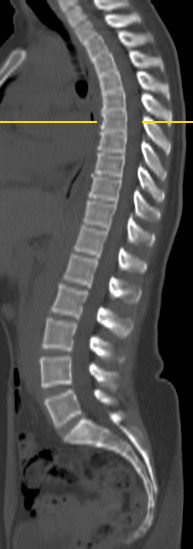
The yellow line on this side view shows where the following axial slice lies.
The slice is at T7.
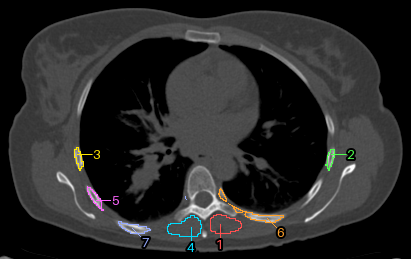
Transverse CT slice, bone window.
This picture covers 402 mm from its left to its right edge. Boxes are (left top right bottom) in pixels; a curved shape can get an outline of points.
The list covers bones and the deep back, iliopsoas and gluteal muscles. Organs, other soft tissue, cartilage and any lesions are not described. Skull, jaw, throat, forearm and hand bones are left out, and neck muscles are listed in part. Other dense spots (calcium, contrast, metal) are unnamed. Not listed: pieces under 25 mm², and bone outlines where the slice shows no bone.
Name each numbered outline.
1: left deep back muscles
2: left 5th rib
3: right 5th rib
4: right deep back muscles
5: right 6th rib
6: left 7th rib
7: right 7th rib
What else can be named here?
Part of T6: (202 231 206 237)
T7 vertebra: outline 196,166 206,167 214,180 215,197 234,209 235,216 215,210 204,219 195,213 188,213 181,220 175,219 175,215 190,203 188,175
Left 3rd rib: (259 44 309 86)
Left 4th rib: (325 115 334 134)
Left 6th rib: (302 180 321 207)
Right 4th rib: (78 80 90 116)
Sternum: (185 30 220 42)
Left scapula: outline 350,164 354,164 355,167 342,179 333,199 316,216 305,221 307,217 319,210 330,199 337,188 343,169
Right scapula: (56 171 94 218)